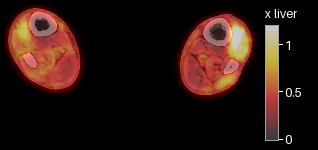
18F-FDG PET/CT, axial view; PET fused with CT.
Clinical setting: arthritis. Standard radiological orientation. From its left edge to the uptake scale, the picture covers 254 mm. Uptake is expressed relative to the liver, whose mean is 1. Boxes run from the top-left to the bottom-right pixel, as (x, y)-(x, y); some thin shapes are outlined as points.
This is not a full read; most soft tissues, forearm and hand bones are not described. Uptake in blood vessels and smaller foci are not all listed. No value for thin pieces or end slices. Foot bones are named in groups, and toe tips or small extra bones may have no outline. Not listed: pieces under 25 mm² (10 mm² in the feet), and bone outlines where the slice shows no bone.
The slice passes through the lower legs.
On this slice:
- Left fibula: (223, 58)-(238, 74)
- Right fibula: (24, 52)-(35, 66)
- Left tibia: (203, 17)-(232, 46); mean uptake 0.1 times the liver's
- Right tibia: (28, 11)-(56, 37); mean uptake 0.1 times the liver's
There is a focus of increased uptake in the left lower leg, next to the left tibia (peak above 1.2 times the liver's mean, the top of the scale), at (229, 25)-(247, 59). There is a focus of increased uptake in the left lower leg, next to the left fibula (peak uptake 0.8 times the liver's mean), at (222, 77)-(230, 83). Blood vessels and other physiologic uptake can look like this, as can disease.